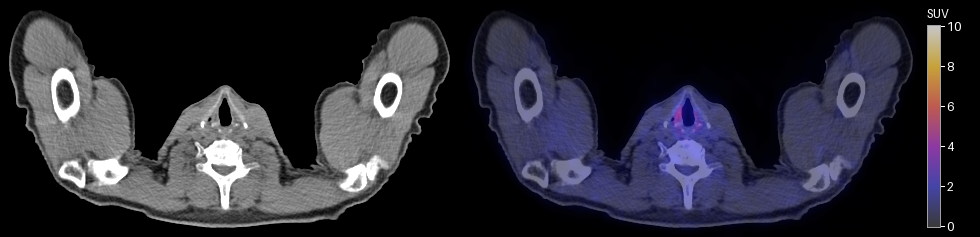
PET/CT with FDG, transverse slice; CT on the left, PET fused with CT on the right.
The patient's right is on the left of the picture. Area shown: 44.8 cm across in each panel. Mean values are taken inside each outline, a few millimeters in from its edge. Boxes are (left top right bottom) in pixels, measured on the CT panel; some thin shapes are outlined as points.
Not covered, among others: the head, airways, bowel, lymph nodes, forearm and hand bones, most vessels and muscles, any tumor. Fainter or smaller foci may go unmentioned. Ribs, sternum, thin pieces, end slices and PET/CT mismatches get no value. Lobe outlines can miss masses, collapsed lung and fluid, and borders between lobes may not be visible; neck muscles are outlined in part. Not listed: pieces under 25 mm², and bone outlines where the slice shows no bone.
Level of the lower cervical spine.
The left deep back muscles (part) are at (232 179 256 204), SUVmean 1.1. The right deep back muscles (part) are at (189 176 216 203), SUVmean 1.1. The left clavicle is at (339 165 366 190), SUVmean 0.8. Right clavicle (88 159 128 183): SUVmean 0.9. The left humerus is at (374 71 401 118), SUVmean 0.5. Right humerus (52 67 79 126): SUVmean 0.6. Left scapula at (366 156 386 181). The right scapula is at (60 154 84 187), SUVmean 0.6. Cervical vertebrae (parts of two levels), (197 139 237 155) and outline 240,149 240,161 243,164 256,162 257,166 229,184 228,208 224,209 220,185 208,172 200,171 197,164 209,161 207,153 213,158 228,159, SUVmean 1.6.
There is a focus of increased uptake in the lower neck, near the midline, in front of the spine (peak SUV 4.5 in this picture), at (211 106 219 126). A focus of increased uptake lies in the lower neck, left of the midline, in front of the spine, at (233 122 237 128); peak SUV 2.8 in this picture.